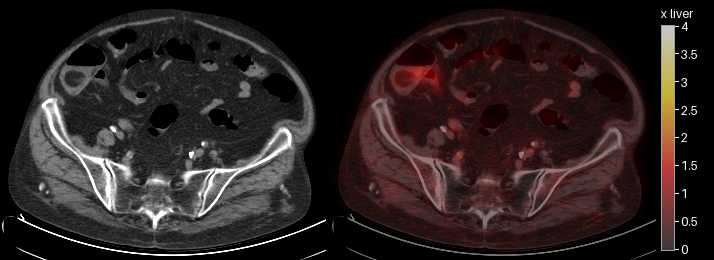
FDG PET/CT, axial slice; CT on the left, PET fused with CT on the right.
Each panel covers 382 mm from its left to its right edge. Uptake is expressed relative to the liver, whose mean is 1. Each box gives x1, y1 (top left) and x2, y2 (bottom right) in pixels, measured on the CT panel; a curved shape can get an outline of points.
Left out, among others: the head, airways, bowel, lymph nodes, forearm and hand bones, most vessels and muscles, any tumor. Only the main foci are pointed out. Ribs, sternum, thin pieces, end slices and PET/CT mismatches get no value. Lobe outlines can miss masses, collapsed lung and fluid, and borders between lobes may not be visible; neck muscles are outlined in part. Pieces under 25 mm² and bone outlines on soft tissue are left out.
Pelvis.
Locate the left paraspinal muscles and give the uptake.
At x1=161 y1=218 x2=183 y2=232; about 0.2 x liver.
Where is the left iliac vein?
At x1=194 y1=148 x2=203 y2=157.
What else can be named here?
Right gluteus medius: outline 33,126 39,129 59,155 74,164 87,177 87,187 50,174 37,165 30,146 30,130; about 0.4 x liver
Sacrum: x1=107 y1=162 x2=211 y2=228; about 0.2 x liver
Right gluteus maximus: outline 48,179 58,181 102,206 117,224 109,225 95,220 55,200 47,193; about 0.4 x liver
Right paraspinal muscles: x1=125 y1=215 x2=148 y2=230; about 0.3 x liver
Left gluteus maximus: x1=193 y1=195 x2=269 y2=230; about 0.3 x liver
Right iliac artery: x1=110 y1=126 x2=115 y2=131
Left iliac bone: outline 282,127 291,136 290,147 237,173 212,206 198,215 212,170 238,168 260,158; about 0.3 x liver
Left iliac artery: x1=201 y1=141 x2=208 y2=146
Right gluteus minimus: outline 42,115 51,132 72,154 73,158 60,151 50,142 41,123
Left gluteus medius: outline 288,150 292,153 291,168 277,184 221,199 225,190 238,179 266,167; about 0.3 x liver
Right iliac vein: x1=115 y1=131 x2=123 y2=138
Right iliopsoas muscle: x1=71 y1=130 x2=112 y2=156; about 0.3 x liver
Left iliopsoas muscle: outline 265,145 264,153 259,158 242,165 233,165 237,160 249,157 258,152 and x1=211 y1=142 x2=219 y2=161
Right iliac bone: outline 50,98 56,101 62,130 70,142 83,153 106,161 105,167 112,182 109,208 95,192 80,159 54,135 42,108 43,103; about 0.4 x liver